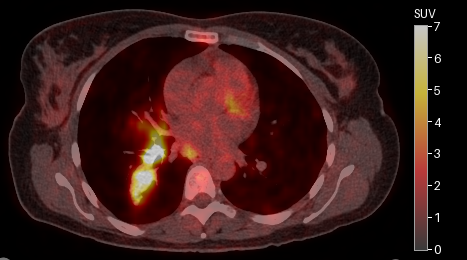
FDG PET/CT, transverse slice; PET fused with CT.
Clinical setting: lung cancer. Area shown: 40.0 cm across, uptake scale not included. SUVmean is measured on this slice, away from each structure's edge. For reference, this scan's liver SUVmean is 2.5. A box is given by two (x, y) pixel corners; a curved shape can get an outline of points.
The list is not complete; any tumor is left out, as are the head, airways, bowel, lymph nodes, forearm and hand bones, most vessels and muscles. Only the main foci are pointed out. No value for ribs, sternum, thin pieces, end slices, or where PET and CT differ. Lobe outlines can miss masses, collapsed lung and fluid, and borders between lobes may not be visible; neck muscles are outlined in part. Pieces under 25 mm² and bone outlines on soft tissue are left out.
Chest.
Anatomy and uptake:
Left lower lobe: (221, 147)-(320, 214); SUVmean about 0.8, well below the liver
Right lower lobe: (78, 128)-(189, 223) and (167, 138)-(173, 144); SUVmean about 0.7, well below the liver
Right middle lobe: (80, 38)-(205, 137); SUVmean about 0.6, well below the liver
Left upper lobe: (221, 45)-(326, 166); SUVmean about 0.6, well below the liver
Left atrium: (178, 116)-(236, 151); SUVmean about 1.7, below the liver
Right atrium: (163, 67)-(189, 115); SUVmean about 1.5, below the liver
Right ventricle: (192, 56)-(248, 95); SUVmean about 1.7, below the liver
Aorta: (190, 85)-(222, 114) and (212, 156)-(234, 180); SUVmean about 1.7, below the liver
Left deep back muscles: (209, 215)-(242, 234); SUVmean about 0.8
Right deep back muscles: (164, 216)-(200, 237); SUVmean about 1.0
Left scapula: (304, 165)-(353, 222)
Right scapula: (55, 173)-(92, 219)
Sternum: (185, 30)-(218, 42)
Vertebra: (186, 167)-(214, 198) and (178, 202)-(234, 223); SUVmean about 2.1
Right ribs: (77, 75)-(94, 111) and (72, 144)-(80, 166) and (83, 182)-(97, 206) and (109, 218)-(143, 234)
Left ribs: (258, 44)-(302, 78) and (323, 112)-(331, 131) and (327, 145)-(334, 166) and (309, 176)-(322, 198) and (252, 212)-(290, 223)
An area of increased uptake lies in the right lung field, in or next to the right lower lobe, covering (131, 122)-(167, 204); peak over SUV 7, where the scale ends.